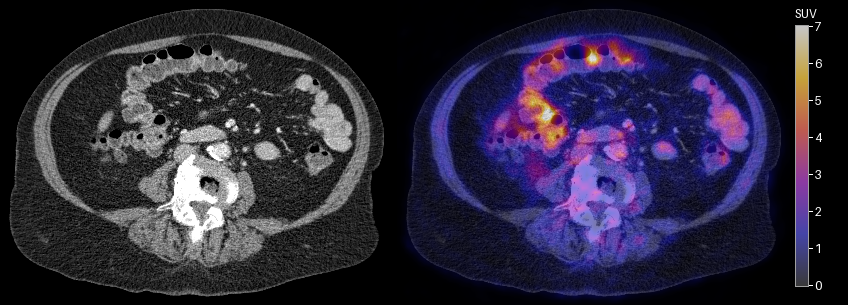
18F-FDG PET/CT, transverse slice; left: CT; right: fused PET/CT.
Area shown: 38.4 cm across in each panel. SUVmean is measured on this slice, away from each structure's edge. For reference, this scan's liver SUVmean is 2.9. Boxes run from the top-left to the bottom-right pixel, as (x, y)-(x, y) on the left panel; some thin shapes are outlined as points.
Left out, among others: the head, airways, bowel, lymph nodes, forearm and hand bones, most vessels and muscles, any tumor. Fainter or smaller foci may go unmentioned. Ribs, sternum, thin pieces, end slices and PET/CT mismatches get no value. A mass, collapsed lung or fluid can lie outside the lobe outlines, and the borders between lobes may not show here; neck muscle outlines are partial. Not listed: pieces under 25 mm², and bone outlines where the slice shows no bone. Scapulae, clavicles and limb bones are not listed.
Abdominal level.
| Structure | Location | Uptake |
|---|---|---|
| liver | (98, 111)-(112, 130) | - |
| aorta | (207, 143)-(229, 159) | SUVmean 3.1, similar to the liver |
| inferior vena cava | (173, 145)-(194, 161) | SUVmean 2.5, similar to the liver |
| left deep back muscles | (202, 223)-(258, 265) | SUVmean 1.4 |
| right deep back muscles | (130, 216)-(186, 259) | SUVmean 1.3 |
| left psoas | (238, 172)-(252, 211) | SUVmean 1.4 |
| right psoas | (139, 163)-(171, 199) | SUVmean 1.7 |
| vertebrae (parts of two levels) | outline (192, 155) (192, 165) (203, 174) (201, 185) (217, 201) (192, 199) (188, 202) (191, 211) (186, 211) (178, 221) (169, 208) (158, 208) (172, 199) (178, 169) and (230, 192)-(237, 201) and (207, 206)-(223, 225) and (182, 212)-(194, 224) and (204, 216)-(217, 230) and (193, 219)-(198, 235) | SUVmean 2.2 |
There is increased uptake outside the named organs at (129, 91)-(167, 144), (189, 48)-(202, 64) and (224, 56)-(233, 62) (brightest of these: peak above SUV 7, the top of the scale).